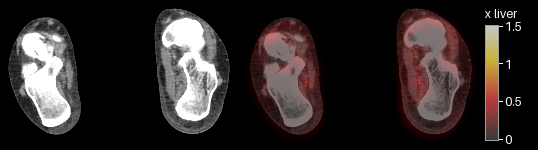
[18F]FDG PET/CT, transverse slice; CT on the left, PET fused with CT on the right.
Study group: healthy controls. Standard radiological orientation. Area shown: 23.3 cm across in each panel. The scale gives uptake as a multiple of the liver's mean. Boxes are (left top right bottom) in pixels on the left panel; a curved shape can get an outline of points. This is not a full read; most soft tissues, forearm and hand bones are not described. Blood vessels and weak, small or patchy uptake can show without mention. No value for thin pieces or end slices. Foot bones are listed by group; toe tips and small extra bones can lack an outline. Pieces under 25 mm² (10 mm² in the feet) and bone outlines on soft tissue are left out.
The slice passes through the ankles or feet.
Left tarsal bones (162 18 217 120): mean uptake 0.1 times the liver's. Right tarsal bones, (22 32 70 126), mean uptake 0.1 times the liver's.